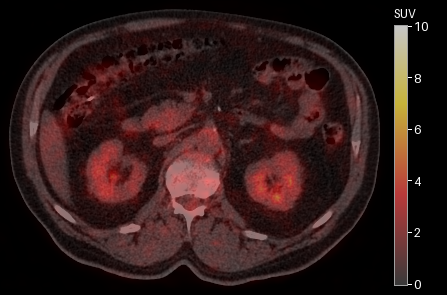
FDG PET/CT, axial view; PET fused with CT.
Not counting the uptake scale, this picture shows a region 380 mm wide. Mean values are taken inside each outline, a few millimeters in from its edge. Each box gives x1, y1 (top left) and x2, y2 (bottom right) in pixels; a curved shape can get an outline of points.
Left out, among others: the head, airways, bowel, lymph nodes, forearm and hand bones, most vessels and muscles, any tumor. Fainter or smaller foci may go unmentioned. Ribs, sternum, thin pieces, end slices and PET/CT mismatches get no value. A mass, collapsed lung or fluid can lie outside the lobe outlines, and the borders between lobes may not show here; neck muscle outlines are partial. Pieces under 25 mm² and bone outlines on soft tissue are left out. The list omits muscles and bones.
The slice passes through the abdomen.
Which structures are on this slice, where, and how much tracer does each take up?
| Structure | Location | Uptake |
|---|---|---|
| left adrenal gland | x1=239 y1=139 x2=250 y2=144 | - |
| left kidney | x1=245 y1=150 x2=302 y2=209 | SUVmean 2.7 |
| right kidney | x1=86 y1=139 x2=147 y2=201 | SUVmean 2.6 |
| liver | x1=38 y1=110 x2=70 y2=201 | SUVmean 1.3 |
| pancreas | x1=146 y1=99 x2=193 y2=131 | SUVmean 1.8 |
| aorta | x1=197 y1=127 x2=221 y2=154 | SUVmean 2.0 |
| inferior vena cava | x1=154 y1=135 x2=170 y2=144 | - |
On PET there is increased uptake at x1=273 y1=194 x2=280 y2=200 and x1=288 y1=177 x2=291 y2=185, in or next to the left kidney (brightest of these: peak SUV 5.2 in this picture).